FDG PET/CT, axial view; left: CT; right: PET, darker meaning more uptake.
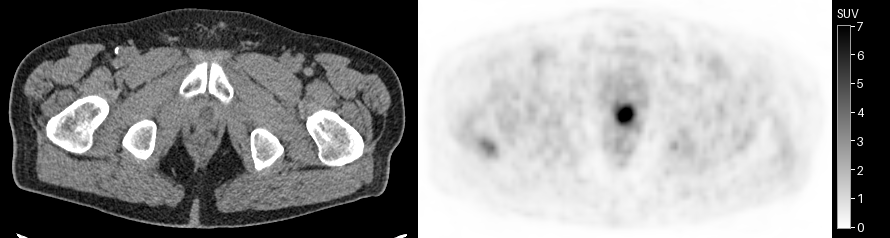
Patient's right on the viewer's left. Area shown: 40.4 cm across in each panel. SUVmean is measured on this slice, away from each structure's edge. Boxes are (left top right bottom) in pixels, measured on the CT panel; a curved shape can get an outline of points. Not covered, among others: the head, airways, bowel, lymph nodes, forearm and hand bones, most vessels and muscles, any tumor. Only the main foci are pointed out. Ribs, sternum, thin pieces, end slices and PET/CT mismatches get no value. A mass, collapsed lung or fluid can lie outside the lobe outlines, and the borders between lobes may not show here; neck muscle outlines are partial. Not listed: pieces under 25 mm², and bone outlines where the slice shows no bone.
The slice passes through the pelvis.
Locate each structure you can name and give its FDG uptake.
Bladder at (202 109 209 117). Left gluteus maximus (219 166 367 211): mean SUV 0.7. Right gluteus maximus, (40 151 179 204), mean SUV 0.7. Left iliopsoas muscle, (308 82 332 107), mean SUV 1.1. Right iliopsoas muscle (83 68 110 91): mean SUV 1.0. The left ischium is at (251 128 283 170), mean SUV 1.6. Left pubis (210 62 232 104): mean SUV 1.9. The right ischium is at (122 120 155 159), mean SUV 1.3. Right pubis, (180 62 206 97), mean SUV 1.9. Left femur (306 110 363 165): mean SUV 0.9. Right femur (47 95 109 152): mean SUV 1.4.